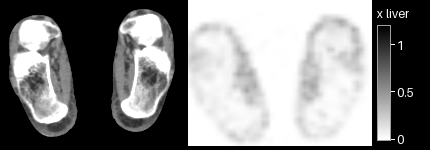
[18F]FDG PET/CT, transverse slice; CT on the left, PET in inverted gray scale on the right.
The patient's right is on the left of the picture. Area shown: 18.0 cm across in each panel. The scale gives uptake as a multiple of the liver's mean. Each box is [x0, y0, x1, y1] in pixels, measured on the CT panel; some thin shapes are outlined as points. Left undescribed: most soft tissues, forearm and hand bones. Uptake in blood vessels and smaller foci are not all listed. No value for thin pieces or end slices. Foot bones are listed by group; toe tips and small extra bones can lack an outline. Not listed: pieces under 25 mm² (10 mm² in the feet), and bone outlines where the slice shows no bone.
The slice passes through the ankles or feet.
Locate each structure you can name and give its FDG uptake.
The left tarsal bones are at [122, 14, 169, 117], about 0.1 x liver. The right tarsal bones are at [14, 20, 66, 122], about 0.1 x liver.